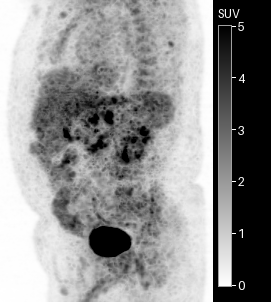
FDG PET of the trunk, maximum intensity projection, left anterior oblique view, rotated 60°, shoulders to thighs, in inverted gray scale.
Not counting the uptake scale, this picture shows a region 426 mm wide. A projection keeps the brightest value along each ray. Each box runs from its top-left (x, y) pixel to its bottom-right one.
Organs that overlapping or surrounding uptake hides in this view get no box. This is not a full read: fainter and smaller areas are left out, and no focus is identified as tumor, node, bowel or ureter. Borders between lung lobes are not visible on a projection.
Organs that stand out:
Heart: (63, 52) to (124, 93); SUV up to 3.8 here
Liver: (25, 66) to (110, 164); around SUV 3.0 as projected
Spleen: (122, 89) to (175, 134); around SUV 2.9 as projected
Right kidney: (74, 100) to (119, 164); peak above the display maximum of SUV 5
Left kidney: (109, 122) to (156, 171); peak above the display maximum of SUV 5
Bladder: (86, 221) to (132, 261); peak above the display maximum of SUV 5
Further areas of uptake project over the abdomen or pelvis at (59, 155) to (70, 167), (94, 107) to (100, 119) and (87, 117) to (90, 122); highest among them: peak above the display maximum of SUV 5.